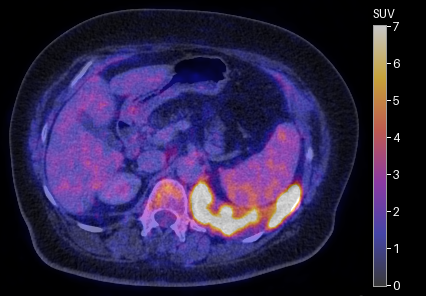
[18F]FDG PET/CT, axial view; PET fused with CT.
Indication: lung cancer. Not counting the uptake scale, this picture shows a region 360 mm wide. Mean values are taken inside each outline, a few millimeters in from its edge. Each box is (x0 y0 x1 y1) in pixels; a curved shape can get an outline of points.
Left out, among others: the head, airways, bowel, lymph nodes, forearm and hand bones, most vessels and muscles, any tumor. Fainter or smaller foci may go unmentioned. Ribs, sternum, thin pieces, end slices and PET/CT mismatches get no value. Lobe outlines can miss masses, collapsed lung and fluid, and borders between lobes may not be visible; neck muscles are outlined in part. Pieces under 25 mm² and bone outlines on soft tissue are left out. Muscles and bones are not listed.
Abdominal level.
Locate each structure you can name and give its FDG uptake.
The right adrenal is at (137 168 144 175). Gallbladder: outline 80,111 84,111 95,125 110,130 118,146 83,127 77,119. Right kidney, (99 173 141 204), mean SUV 2.1. Liver (46 63 170 212): mean SUV 2.1. Pancreas, (205 117 224 146) and (148 113 178 130), mean SUV 1.4. The spleen is at (220 122 301 207), mean SUV 2.9. Stomach with its contents (122 54 228 121): mean SUV 1.2. Aorta (177 157 199 181): mean SUV 2.0. IVC (137 150 165 172): mean SUV 1.7. Portal or splenic vein, (151 120 190 144) and (205 142 221 155), mean SUV 1.8.
There is also increased uptake at (189 179 301 236) (peak above the display maximum of SUV 7).